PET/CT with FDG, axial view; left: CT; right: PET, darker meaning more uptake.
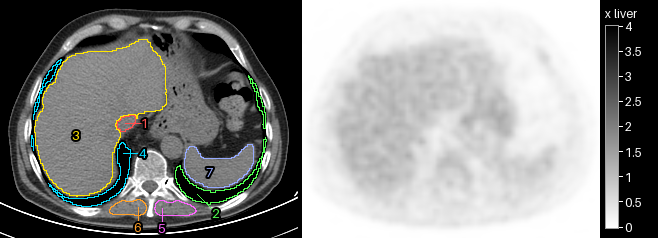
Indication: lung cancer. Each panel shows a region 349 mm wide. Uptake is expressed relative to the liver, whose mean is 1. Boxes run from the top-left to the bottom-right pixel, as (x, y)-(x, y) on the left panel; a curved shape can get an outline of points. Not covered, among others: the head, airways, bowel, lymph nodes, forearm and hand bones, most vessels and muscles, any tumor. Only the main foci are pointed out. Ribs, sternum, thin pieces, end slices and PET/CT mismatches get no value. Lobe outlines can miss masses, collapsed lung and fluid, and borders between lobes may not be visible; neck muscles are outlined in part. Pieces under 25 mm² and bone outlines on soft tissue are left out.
Lower chest and upper abdomen.
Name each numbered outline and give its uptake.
1: IVC, about 0.8 x liver
2: lower lobe of the left lung
3: liver, mean uptake on this slice 1.0 times the whole liver's mean
4: lower lobe of the right lung
5: left paraspinal muscles, about 0.4 x liver
6: right paraspinal muscles, about 0.4 x liver
7: spleen, about 0.8 x liver
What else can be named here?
Upper lobe of the left lung: (195, 34)-(233, 56)
Stomach with its contents: (149, 32)-(219, 143); about 1.0 x liver
Aorta: (161, 135)-(183, 157); about 0.7 x liver
Vertebrae (parts of two levels): (126, 150)-(173, 200) and (147, 199)-(153, 216); about 0.8 x liver
Right ribs: (30, 80)-(40, 103) and (25, 120)-(30, 139) and (30, 154)-(41, 180) and (121, 177)-(134, 195) and (74, 207)-(99, 215)
Left ribs: (232, 47)-(245, 66) and (259, 88)-(269, 108) and (266, 123)-(271, 139) and (262, 152)-(269, 169) and (166, 178)-(187, 200) and (211, 193)-(246, 210)